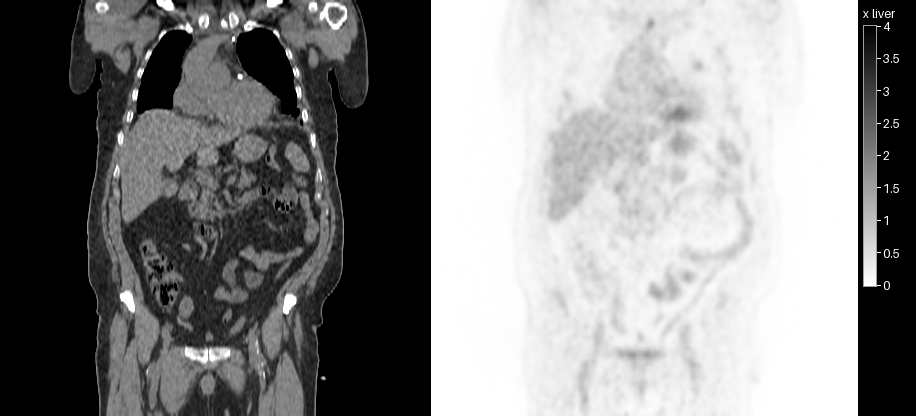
18F-FDG PET/CT, coronal view; left: CT; right: PET, darker meaning more uptake.
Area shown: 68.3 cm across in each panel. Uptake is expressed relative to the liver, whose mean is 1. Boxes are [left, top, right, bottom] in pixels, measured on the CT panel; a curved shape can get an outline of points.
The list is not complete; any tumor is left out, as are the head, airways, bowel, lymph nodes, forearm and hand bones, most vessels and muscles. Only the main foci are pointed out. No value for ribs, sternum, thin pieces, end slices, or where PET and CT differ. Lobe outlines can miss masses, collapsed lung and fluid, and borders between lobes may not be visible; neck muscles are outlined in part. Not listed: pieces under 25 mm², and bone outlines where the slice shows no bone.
The plane lies in the middle of the trunk.
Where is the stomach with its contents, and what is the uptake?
At [234, 134, 266, 162]; about 1.0 x liver.
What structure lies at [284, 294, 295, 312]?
Left iliac bone.
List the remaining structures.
Liver: [120, 109, 236, 221]; here 1.0 times the whole liver's mean
Right pubis: [184, 347, 207, 362]; about 1.3 x liver
Left scapula: [309, 3, 316, 12]
Left external iliac or femoral artery: outline 249,332 255,332 257,335 259,349 263,357 262,362 260,362 258,359 258,353 256,347 254,346 254,341 251,340
Left ventricle: [213, 88, 267, 121]; about 1.1 x liver
Gallbladder: [165, 188, 172, 196]
Left ribs: [245, 22, 259, 30] and [273, 31, 278, 37] and [286, 50, 291, 58] and [293, 69, 298, 77] and [296, 88, 300, 99] and [302, 109, 306, 121] and [311, 134, 314, 146] and [317, 169, 320, 177]
Right external iliac or femoral vein: [162, 335, 171, 356]
Sternum: [223, 22, 226, 27]
Left clavicle: [229, 13, 237, 27] and [267, 0, 282, 5]
Pulmonary trunk: [210, 63, 229, 87]; about 0.7 x liver
Right humerus: [97, 3, 107, 12]
Right clavicle: [157, 0, 172, 8] and [199, 16, 208, 27]
Heart muscle: outline 245,78 248,78 249,81 259,81 269,91 274,100 271,115 261,124 253,124 252,127 227,127 226,124 221,124 214,115 213,106 216,106 219,112 226,119 231,119 232,122 251,122 252,119 258,119 259,116 263,116 266,112 268,105 266,97 257,87 240,87 236,93 231,93 230,96 224,93 223,88 226,87 226,84 232,84 233,81 244,81; about 0.9 x liver
Middle lobe of the right lung: [137, 81, 177, 112]; about 0.3 x liver
Spleen: [285, 144, 309, 171]; about 0.7 x liver
Left pubis: [209, 350, 229, 362]; about 1.3 x liver
Upper lobe of the left lung: [237, 31, 296, 115]; about 0.2 x liver
Left iliopsoas muscle: [262, 297, 283, 356]; about 0.3 x liver
Upper lobe of the right lung: [143, 31, 189, 80]; about 0.2 x liver
Aorta: [184, 38, 218, 96]; about 0.7 x liver
Right ribs: [175, 25, 187, 30] and [159, 31, 165, 40] and [145, 50, 150, 58] and [137, 69, 142, 77] and [132, 91, 136, 99] and [127, 113, 131, 121] and [118, 134, 122, 143] and [114, 166, 119, 174]
Left external iliac or femoral vein: [249, 338, 257, 362]
Right atrium: [173, 81, 210, 118]; about 0.7 x liver
Pancreas: [196, 188, 221, 221] and [238, 169, 255, 187]; about 0.8 x liver
Right external iliac or femoral artery: [161, 328, 167, 337]
Right iliopsoas muscle: [136, 307, 160, 365]; about 0.4 x liver
Portal or splenic vein: [194, 169, 217, 187] and [227, 175, 236, 184]; about 0.7 x liver
Left humerus: [320, 3, 346, 30]; about 0.4 x liver
Right iliac bone: [120, 291, 133, 312]; about 0.7 x liver
A focus of increased uptake lies in the lower neck or upper chest, near the midline, next to the sternum, at [218, 22, 221, 24]; up to 1.5 x liver.